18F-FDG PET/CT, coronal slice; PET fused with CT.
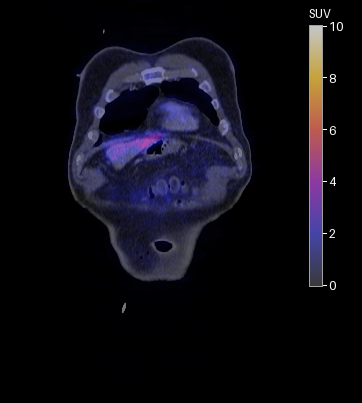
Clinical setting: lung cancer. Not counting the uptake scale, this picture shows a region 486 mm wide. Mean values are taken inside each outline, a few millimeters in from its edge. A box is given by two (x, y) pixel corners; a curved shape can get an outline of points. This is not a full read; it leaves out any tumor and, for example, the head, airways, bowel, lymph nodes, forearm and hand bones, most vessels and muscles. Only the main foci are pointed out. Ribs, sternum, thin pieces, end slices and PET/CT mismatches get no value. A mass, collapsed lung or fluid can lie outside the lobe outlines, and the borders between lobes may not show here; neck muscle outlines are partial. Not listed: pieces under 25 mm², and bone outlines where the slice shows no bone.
The plane lies in the front part of the trunk.
| Structure | Location | Uptake |
|---|---|---|
| liver | (106, 139)-(156, 168) | SUVmean 2.4 |
| right middle lobe | (100, 94)-(156, 134) | SUVmean 0.1 |
| left upper lobe | outline (184, 79) (195, 82) (196, 89) (210, 99) (208, 104) (214, 112) (217, 123) (212, 123) (208, 116) (193, 102) (181, 100) (175, 96) (167, 96) (161, 89) (162, 84) (175, 84) | SUVmean 0.2 |
| right upper lobe | outline (147, 88) (154, 88) (156, 93) (139, 96) (138, 98) (126, 100) (125, 102) (110, 104) (124, 94) (132, 94) (133, 92) (139, 94) | - |
| stomach | (143, 141)-(179, 158) | SUVmean 0.7; in or next to it: peak SUV 4.5 in this picture |
| right ventricle | (164, 101)-(197, 130) | SUVmean 1.4 |
| sternum | (142, 67)-(163, 83) | - |
| right ribs | (106, 90)-(111, 102) and (95, 111)-(103, 117) and (89, 133)-(91, 138) | - |
| left ribs | (192, 69)-(195, 76) and (198, 82)-(208, 89) and (211, 99)-(217, 108) and (220, 120)-(226, 134) and (239, 150)-(240, 155) | - |